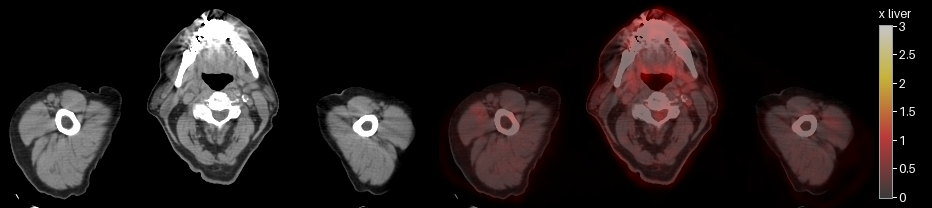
18F-FDG PET/CT, axial view; CT on the left, PET fused with CT on the right.
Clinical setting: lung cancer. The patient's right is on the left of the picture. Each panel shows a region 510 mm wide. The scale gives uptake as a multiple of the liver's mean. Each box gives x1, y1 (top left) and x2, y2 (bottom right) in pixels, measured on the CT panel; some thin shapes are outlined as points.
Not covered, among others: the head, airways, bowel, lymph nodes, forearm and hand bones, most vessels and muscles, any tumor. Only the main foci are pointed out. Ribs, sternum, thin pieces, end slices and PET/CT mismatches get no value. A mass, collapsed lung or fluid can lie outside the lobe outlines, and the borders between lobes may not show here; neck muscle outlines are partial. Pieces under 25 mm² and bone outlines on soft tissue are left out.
Level of the upper cervical spine.
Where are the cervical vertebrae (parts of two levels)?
At x1=212 y1=92 x2=224 y2=98 and x1=193 y1=97 x2=240 y2=126.
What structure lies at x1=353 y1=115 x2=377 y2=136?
Left humerus, mean uptake 0.3 times the liver's.
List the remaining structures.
Right humerus: x1=56 y1=109 x2=79 y2=135; mean uptake 0.3 times the liver's